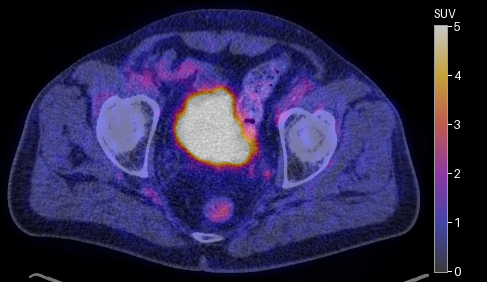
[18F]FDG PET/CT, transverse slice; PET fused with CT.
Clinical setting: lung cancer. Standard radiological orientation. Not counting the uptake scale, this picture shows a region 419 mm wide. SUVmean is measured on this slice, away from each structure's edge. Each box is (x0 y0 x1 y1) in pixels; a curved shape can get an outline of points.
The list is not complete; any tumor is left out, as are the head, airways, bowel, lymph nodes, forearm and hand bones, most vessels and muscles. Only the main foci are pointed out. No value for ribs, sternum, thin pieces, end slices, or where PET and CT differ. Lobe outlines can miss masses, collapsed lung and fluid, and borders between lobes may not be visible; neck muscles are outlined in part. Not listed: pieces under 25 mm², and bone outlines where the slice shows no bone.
The slice passes through the pelvis.
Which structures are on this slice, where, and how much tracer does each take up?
Outlined structures:
Urinary bladder: (181 97 230 151); peak over SUV 5, where the scale ends
Left external iliac or femoral artery: (290 82 307 100)
Right external iliac or femoral artery: (130 73 142 83)
Left external iliac or femoral vein: (277 94 292 110)
Right external iliac or femoral vein: (142 81 158 97)
Left gluteus maximus: (231 190 393 254); SUVmean about 0.7
Right gluteus maximus: (31 168 178 246); SUVmean about 0.7
Left gluteus medius: (325 119 389 195); SUVmean about 0.8
Right gluteus medius: (39 104 76 172); SUVmean about 0.8
Left gluteus minimus: outline 351,113 361,118 355,152 335,177 314,184 339,147; SUVmean about 0.8
Right gluteus minimus: (70 105 107 163); SUVmean about 0.8
Left iliopsoas: (299 81 361 109); SUVmean about 0.9
Right iliopsoas: (86 65 142 95); SUVmean about 0.9
Left ilium and acetabulum: (279 107 336 187); SUVmean about 0.7
Right ilium and acetabulum: (96 94 159 177); SUVmean about 0.7
Coccyx or lowest sacrum: (193 233 222 241)
Left femur: (300 127 319 149)
Right femur: (114 117 131 137)
Increased uptake in or close to the urinary bladder lies at (176 89 251 163); peak over SUV 5, where the scale ends.